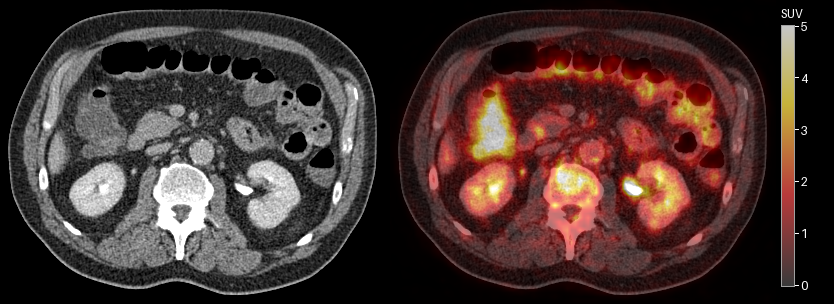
[18F]FDG PET/CT, axial slice; CT on the left, PET fused with CT on the right.
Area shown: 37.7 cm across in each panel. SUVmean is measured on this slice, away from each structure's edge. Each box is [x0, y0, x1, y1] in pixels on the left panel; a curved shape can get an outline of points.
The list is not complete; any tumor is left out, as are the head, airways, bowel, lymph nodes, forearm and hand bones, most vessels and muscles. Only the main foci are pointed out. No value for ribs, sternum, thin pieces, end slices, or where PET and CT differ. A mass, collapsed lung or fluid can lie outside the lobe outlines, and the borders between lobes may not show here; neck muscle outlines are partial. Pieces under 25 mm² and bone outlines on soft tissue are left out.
The slice passes through the abdomen.
Structures:
- Left kidney: [246, 160, 299, 227]; SUVmean 2.6
- Right kidney: [69, 163, 124, 215]; SUVmean 2.5
- Liver: [48, 132, 67, 173]; SUVmean 1.9
- Pancreas: [139, 111, 179, 138]; SUVmean 1.5
- Aorta: [190, 139, 213, 164]; SUVmean 1.7
- Inferior vena cava: [146, 142, 170, 154]
- Left deep back muscles: [188, 228, 253, 273]; SUVmean 0.6
- Right deep back muscles: [102, 225, 172, 265]; SUVmean 0.6
- Left psoas: [213, 177, 224, 216]; SUVmean 0.4
- Right psoas: [136, 169, 153, 215]; SUVmean 0.6
- Vertebrae (parts of two levels): [154, 164, 211, 229] and [163, 217, 196, 259]; SUVmean 3.1
- Right ribs: [40, 168, 47, 188] and [63, 222, 79, 233]
- Left ribs: [333, 182, 341, 202] and [297, 234, 310, 244]
Increased uptake in or close to the left kidney lies at [234, 180, 251, 195] and [276, 199, 279, 205]; highest among them: peak above SUV 5, the top of the scale. Increased uptake in or close to the right kidney lies at [99, 184, 110, 194]; peak above SUV 5, the top of the scale.
There is also increased uptake at [86, 100, 117, 155] (peak above SUV 5, the top of the scale).